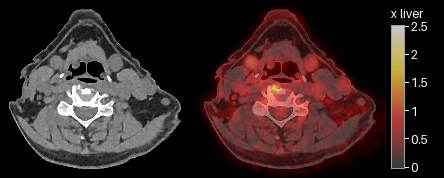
FDG PET/CT, transverse slice; CT on the left, PET fused with CT on the right.
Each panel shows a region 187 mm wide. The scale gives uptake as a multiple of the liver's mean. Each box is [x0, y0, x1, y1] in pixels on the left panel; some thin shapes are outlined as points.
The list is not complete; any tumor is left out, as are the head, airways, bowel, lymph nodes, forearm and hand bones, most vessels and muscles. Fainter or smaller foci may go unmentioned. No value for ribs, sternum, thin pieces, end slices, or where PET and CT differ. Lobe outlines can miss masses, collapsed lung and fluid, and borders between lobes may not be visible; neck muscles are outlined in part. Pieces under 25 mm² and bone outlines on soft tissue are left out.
Level of the middle cervical spine.
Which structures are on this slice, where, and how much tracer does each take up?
Outlined structures:
- Cervical vertebra: outline 74,86 80,87 79,94 95,90 99,95 109,95 100,100 102,104 113,101 112,114 93,120 81,137 81,124 58,111 61,101 71,102 65,92 70,92; mean uptake 0.7 times the liver's